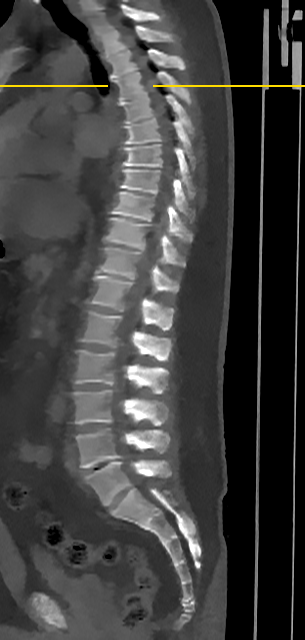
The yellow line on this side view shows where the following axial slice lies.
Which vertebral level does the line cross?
The slice is at T4.
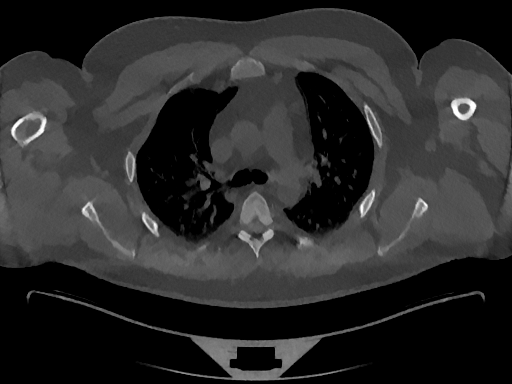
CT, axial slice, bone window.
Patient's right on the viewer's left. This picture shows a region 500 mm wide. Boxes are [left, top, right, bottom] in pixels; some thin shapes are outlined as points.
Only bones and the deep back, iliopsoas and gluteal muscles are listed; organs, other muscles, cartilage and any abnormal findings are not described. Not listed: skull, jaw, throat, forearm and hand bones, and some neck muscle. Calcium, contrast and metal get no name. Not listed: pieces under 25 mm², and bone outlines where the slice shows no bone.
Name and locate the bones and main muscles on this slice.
[{"structure": "T4 vertebra", "location": "[239, 194, 272, 225] and [239, 235, 271, 259]"}, {"structure": "part of T5", "location": "[262, 229, 272, 237] and [239, 231, 249, 237]"}, {"structure": "left 2nd rib", "location": "[303, 61, 313, 68]"}, {"structure": "left 3rd rib", "location": "[364, 105, 380, 146]"}, {"structure": "left 4th rib", "location": "[360, 190, 375, 216]"}, {"structure": "left 5th rib", "location": "[300, 238, 312, 245]"}, {"structure": "right 2nd rib", "location": "[167, 73, 193, 94]"}, {"structure": "right 3rd rib", "location": "[126, 152, 134, 182]"}, {"structure": "right 4th rib", "location": "[143, 212, 159, 236]"}, {"structure": "sternum", "location": "[231, 58, 263, 77]"}, {"structure": "left humerus", "location": "[451, 96, 476, 119]"}, {"structure": "right humerus", "location": "[10, 109, 46, 145]"}, {"structure": "left scapula", "location": "outline 419,198 427,205 426,213 420,219 413,221 407,233 387,253 379,253 382,246 387,246 404,233"}, {"structure": "right scapula", "location": "outline 87,201 92,201 100,224 108,236 124,248 131,249 134,256 124,256 107,240 97,225 93,225 83,216 83,208"}, {"structure": "left deep back muscles", "location": "[261, 243, 297, 268]"}, {"structure": "right deep back muscles", "location": "[212, 243, 253, 271]"}]